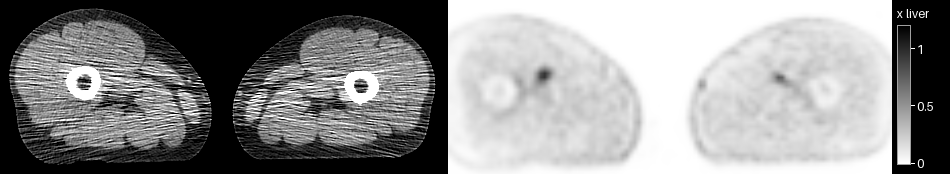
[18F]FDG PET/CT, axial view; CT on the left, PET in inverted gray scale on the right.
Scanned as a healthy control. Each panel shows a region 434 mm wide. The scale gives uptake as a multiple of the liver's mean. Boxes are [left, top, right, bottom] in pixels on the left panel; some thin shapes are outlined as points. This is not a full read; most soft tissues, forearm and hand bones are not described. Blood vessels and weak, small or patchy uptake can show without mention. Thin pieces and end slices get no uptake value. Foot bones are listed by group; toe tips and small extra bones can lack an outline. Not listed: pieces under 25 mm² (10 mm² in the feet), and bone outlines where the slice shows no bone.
The slice passes through the thighs.
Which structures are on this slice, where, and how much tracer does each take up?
Left femur [344, 70, 378, 104]: mean uptake 0.2 times the liver's. Right femur [66, 66, 100, 100]: mean uptake 0.3 times the liver's outside the focus.
There is a focus of increased uptake in the right femur (peak uptake 1.0 times the liver's mean), at [92, 72, 99, 78]. A blood vessel, other physiologic uptake, inflammation or a lesion can look like this.